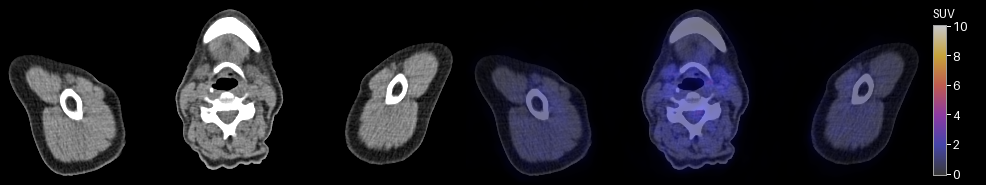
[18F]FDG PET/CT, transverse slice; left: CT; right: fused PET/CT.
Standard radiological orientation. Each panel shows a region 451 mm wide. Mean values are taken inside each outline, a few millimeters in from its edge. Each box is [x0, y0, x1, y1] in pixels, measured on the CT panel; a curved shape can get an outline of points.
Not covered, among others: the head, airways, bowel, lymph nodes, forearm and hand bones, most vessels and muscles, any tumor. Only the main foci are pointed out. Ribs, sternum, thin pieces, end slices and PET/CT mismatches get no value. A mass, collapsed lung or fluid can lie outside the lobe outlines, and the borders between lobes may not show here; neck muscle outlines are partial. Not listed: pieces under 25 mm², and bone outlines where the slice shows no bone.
Level of the middle cervical spine.
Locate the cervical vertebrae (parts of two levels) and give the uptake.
At [222, 93, 231, 97] and [202, 98, 253, 138]; SUVmean 1.4.
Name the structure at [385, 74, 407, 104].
Left humerus, SUVmean 0.7.
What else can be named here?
Right humerus: [60, 89, 82, 120]; SUVmean 0.8